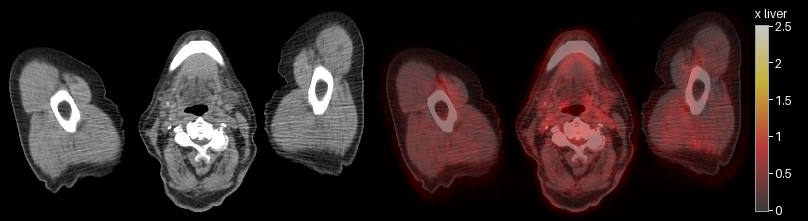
PET/CT with FDG, transverse slice; left: CT; right: fused PET/CT.
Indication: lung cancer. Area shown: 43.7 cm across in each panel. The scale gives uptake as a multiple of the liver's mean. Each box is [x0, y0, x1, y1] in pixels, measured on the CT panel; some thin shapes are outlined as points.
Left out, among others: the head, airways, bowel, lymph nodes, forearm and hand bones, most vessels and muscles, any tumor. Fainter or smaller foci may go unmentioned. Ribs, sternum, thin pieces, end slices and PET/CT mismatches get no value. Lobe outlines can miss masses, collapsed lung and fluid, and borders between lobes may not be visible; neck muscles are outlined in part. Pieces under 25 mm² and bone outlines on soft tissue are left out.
Level of the middle cervical spine.
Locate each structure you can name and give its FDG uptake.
[{"structure": "left humerus", "location": "[309, 67, 332, 113]", "uptake": "mean uptake 0.3 times the liver's"}, {"structure": "right humerus", "location": "[51, 90, 78, 131]", "uptake": "mean uptake 0.3 times the liver's"}, {"structure": "cervical vertebrae (parts of two levels)", "location": "[187, 118, 211, 137] and [175, 126, 180, 132] and [176, 131, 186, 138] and [208, 131, 227, 147] and outline 179,136 187,136 201,148 206,146 213,137 216,137 218,146 210,145 205,149 208,160 196,160 198,150 192,145 181,145 176,141", "uptake": "mean uptake 0.7 times the liver's"}]